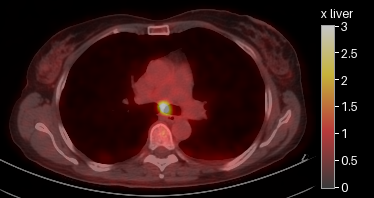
FDG PET/CT, axial slice; PET fused with CT.
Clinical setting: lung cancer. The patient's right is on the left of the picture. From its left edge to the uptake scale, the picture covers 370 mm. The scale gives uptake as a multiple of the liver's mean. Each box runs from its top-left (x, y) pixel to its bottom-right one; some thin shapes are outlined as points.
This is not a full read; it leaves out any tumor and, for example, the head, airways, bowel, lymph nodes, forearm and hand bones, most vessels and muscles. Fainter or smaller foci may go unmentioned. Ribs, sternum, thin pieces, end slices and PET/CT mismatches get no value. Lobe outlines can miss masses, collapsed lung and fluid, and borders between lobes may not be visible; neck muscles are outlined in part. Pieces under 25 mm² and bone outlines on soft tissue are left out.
Thoracic level.
| Structure | Location | Uptake |
|---|---|---|
| left lower lobe | (180, 121) to (259, 161) | mean uptake 0.3 times the liver's |
| right lower lobe | (82, 116) to (156, 163) | mean uptake 0.3 times the liver's |
| left upper lobe | (171, 28) to (263, 126) | mean uptake 0.2 times the liver's |
| right upper lobe | (59, 32) to (176, 150) | mean uptake 0.2 times the liver's |
| aorta | (146, 60) to (169, 84) and (172, 119) to (190, 140) | mean uptake 0.8 times the liver's |
| pulmonary artery | (153, 66) to (201, 116) | mean uptake 0.8 times the liver's |
| left deep back muscles | (166, 164) to (194, 178) | mean uptake 0.4 times the liver's |
| right deep back muscles | (128, 164) to (157, 178) | mean uptake 0.4 times the liver's |
| left scapula | (260, 111) to (290, 146) | - |
| right scapula | (35, 123) to (77, 163) | - |
| sternum | (147, 25) to (169, 35) | - |
| vertebra | (149, 124) to (173, 149) and (143, 156) to (176, 169) | mean uptake 1.0 times the liver's |
| right ribs | (100, 31) to (115, 38) and (56, 75) to (66, 102) and (60, 127) to (74, 151) and (91, 163) to (110, 171) | - |
| left ribs | (238, 42) to (255, 59) and (264, 91) to (271, 118) and outline (253, 145) (253, 150) (242, 162) (229, 169) (221, 169) | - |
Focal uptake in the chest, near the midline, next to the pulmonary artery, at (157, 102) to (172, 115): peak over 3 x liver, where the scale ends.